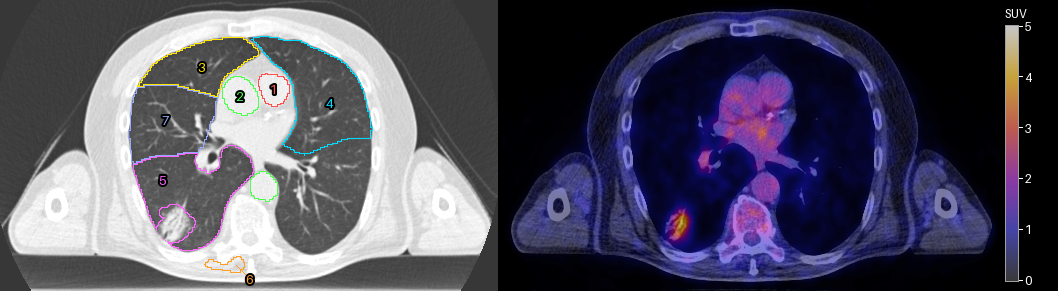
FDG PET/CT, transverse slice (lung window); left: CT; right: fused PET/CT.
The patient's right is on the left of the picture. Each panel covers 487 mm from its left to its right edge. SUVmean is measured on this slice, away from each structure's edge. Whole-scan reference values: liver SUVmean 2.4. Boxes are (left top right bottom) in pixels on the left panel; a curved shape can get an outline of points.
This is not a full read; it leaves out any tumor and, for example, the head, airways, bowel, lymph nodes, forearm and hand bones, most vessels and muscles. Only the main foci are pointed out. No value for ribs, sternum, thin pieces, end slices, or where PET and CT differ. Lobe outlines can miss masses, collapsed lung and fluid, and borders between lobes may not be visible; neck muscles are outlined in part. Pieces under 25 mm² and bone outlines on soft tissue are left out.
Chest.
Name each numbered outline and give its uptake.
1: pulmonary artery, mean SUV 1.8, below the liver
2: aorta, mean SUV 1.8, below the liver
3: upper lobe of the right lung, mean SUV 0.3, well below the liver
4: upper lobe of the left lung, mean SUV 0.3, well below the liver
5: lower lobe of the right lung, mean SUV 0.5, well below the liver
6: right paraspinal muscles, mean SUV 1.0
7: middle lobe of the right lung, mean SUV 0.4, well below the liver
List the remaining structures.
Lower lobe of the left lung: (265 139 370 253); mean SUV 0.5, well below the liver
Left atrium: (231 120 281 153); mean SUV 2.1, similar to the liver
Left paraspinal muscles: (256 256 290 270)
Left humerus: (433 189 454 219); mean SUV 0.5
Right humerus: (45 188 67 221); mean SUV 0.4
Sternum: (228 21 258 35)
Vertebrae (parts of two levels): (218 196 281 261) and (247 259 255 273); mean SUV 1.8
Right ribs: (127 79 138 96) and (121 113 129 132) and (122 147 130 169) and (133 187 144 218) and (159 247 206 261)
Left ribs: (322 43 338 55) and (358 71 370 92) and (371 108 378 130) and (371 148 378 170) and (359 193 370 229) and (296 251 338 263)
There is a focus of increased uptake in the chest, right of the midline, next to the lower lobe of the right lung (SUV up to 4.3 here), at (175 215 184 234).